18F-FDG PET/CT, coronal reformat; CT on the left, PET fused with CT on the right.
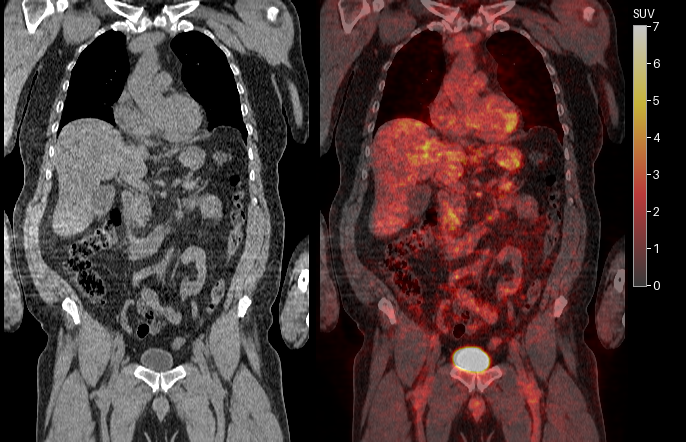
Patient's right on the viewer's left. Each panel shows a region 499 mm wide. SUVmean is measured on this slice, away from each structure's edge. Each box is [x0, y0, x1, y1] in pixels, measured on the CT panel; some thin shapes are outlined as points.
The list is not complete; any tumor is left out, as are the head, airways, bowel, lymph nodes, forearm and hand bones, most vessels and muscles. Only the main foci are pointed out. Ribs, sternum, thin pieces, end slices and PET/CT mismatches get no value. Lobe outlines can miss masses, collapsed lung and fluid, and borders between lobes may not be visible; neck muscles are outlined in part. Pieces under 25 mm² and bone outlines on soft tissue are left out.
The plane lies in the middle of the trunk.
On this slice:
- Urinary bladder: [141, 348, 171, 370]; peak above SUV 7, the top of the scale
- Gallbladder: [93, 185, 114, 216]; SUVmean 0.8
- Liver: [52, 118, 147, 237] and [166, 152, 173, 156]; SUVmean 2.1
- Left lower lobe: outline 225,120 241,120 246,129 245,141 241,131 235,126 219,124
- Right lower lobe: [59, 125, 62, 128]
- Right middle lobe: [61, 90, 119, 124]; SUVmean 0.5
- Left upper lobe: [171, 32, 241, 128]; SUVmean 0.5
- Right upper lobe: [68, 30, 128, 95]; SUVmean 0.4
- Pancreas: [130, 189, 150, 226] and [182, 172, 199, 188]; SUVmean 2.4
- Stomach: [178, 146, 204, 169]; SUVmean 3.1; in or next to it: peak SUV 5.1 in this picture
- Myocardium: outline 171,92 189,94 201,109 201,124 199,128 196,129 191,138 181,143 172,143 162,138 155,123 154,116 160,120 169,135 175,135 176,137 184,135 190,130 194,121 194,110 190,103 182,98 167,100 165,97; SUVmean 2.4
- Right atrium: [112, 90, 154, 139]; SUVmean 2.0
- Left ventricle: [154, 99, 193, 136]; SUVmean 2.4
- Aorta: [127, 47, 160, 109] and [160, 247, 172, 265]; SUVmean 1.9
- Left external iliac or femoral artery: [195, 337, 206, 353]
- Left iliac artery: [191, 302, 196, 316]
- Left femoral artery: [213, 373, 218, 383]
- Left common iliac artery: [159, 272, 161, 276]
- Right iliac artery: [132, 266, 157, 286]; SUVmean 2.2
- Right external iliac artery: [115, 333, 121, 345]
- Left external iliac or femoral vein: [192, 343, 209, 381]; SUVmean 0.9
- Right external iliac or femoral vein: outline 122,341 123,355 116,365 116,372 112,379 116,364 115,352 117,346; SUVmean 0.9
- Inferior vena cava: [135, 144, 146, 154]
- Portal and splenic vein: [119, 172, 148, 190] and [172, 178, 180, 186]; SUVmean 2.1
- Pulmonary artery: [153, 71, 170, 89]; SUVmean 2.3
- Left iliopsoas: [207, 305, 238, 377]; SUVmean 0.8
- Right iliopsoas: [80, 313, 114, 385]; SUVmean 0.7
- Left pubic bone: [160, 365, 184, 390]; SUVmean 1.8
- Left ilium: [238, 296, 250, 316]; SUVmean 1.3
- Right pubic bone: [134, 365, 158, 390]; SUVmean 2.0
- Right ilium: [62, 298, 79, 323]; SUVmean 1.2
- Left clavicle: [163, 0, 198, 23]; SUVmean 1.4
- Right clavicle: [104, 0, 142, 23]; SUVmean 1.4
- Left humerus: [268, 7, 276, 20]
- Right humerus: [23, 0, 53, 33]; SUVmean 0.7
- Right scapula: [56, 0, 67, 12]; SUVmean 0.8
- Sternum: [132, 17, 150, 31] and [154, 15, 166, 25]
- Right ribs: [110, 19, 131, 31] and [94, 28, 103, 36] and [79, 45, 85, 51] and [68, 62, 75, 70] and [63, 81, 68, 89] and [56, 101, 62, 111] and [51, 122, 57, 132] and [49, 146, 52, 156] and [46, 170, 50, 177]
- Left ribs: [177, 19, 192, 31] and [204, 30, 213, 38] and [219, 47, 229, 55] and [230, 64, 237, 74] and [236, 84, 242, 93] and [241, 105, 246, 115] and [246, 124, 251, 134] and [249, 148, 251, 158] and [250, 170, 253, 179]